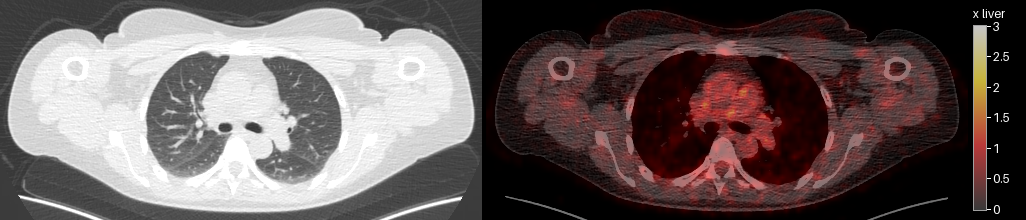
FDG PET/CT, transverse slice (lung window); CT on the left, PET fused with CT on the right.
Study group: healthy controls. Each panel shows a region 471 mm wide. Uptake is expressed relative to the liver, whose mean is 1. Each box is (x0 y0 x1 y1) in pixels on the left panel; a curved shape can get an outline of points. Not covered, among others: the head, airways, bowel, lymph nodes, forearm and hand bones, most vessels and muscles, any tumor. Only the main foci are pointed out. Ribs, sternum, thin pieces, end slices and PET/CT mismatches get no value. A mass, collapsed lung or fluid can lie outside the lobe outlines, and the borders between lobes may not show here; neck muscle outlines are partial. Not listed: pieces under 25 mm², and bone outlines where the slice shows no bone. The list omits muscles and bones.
Chest.
The lower lobe of the left lung is at (257 146 322 183), about 0.3 x liver. Lower lobe of the right lung: outline 220,135 228,137 213,166 186,177 177,177 166,171 193,158. Upper lobe of the left lung, (263 56 340 168), about 0.2 x liver. Upper lobe of the right lung, (146 52 228 169), about 0.2 x liver. Aorta, (218 73 249 105) and (249 135 271 157), about 0.8 x liver. The pulmonary artery is at outline 259,85 264,85 272,93 267,115 278,122 285,134 284,146 277,144 261,116 231,116 249,100, about 0.8 x liver.